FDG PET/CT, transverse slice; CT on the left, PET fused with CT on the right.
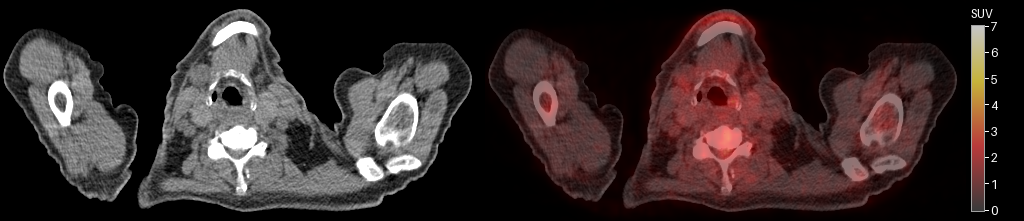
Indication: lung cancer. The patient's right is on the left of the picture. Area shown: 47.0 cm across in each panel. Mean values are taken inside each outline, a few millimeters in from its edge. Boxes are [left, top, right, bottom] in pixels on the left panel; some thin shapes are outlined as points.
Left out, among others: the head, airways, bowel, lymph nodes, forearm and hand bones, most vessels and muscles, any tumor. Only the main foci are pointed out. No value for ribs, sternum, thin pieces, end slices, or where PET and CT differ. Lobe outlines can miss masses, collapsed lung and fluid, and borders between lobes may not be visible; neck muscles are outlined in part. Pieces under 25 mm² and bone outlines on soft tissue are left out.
Level of the middle cervical spine.
[{"structure": "left deep back muscles (part)", "location": "[249, 160, 274, 186]", "uptake": "SUVmean 1.4"}, {"structure": "right deep back muscles (part)", "location": "[208, 166, 228, 184]", "uptake": "SUVmean 1.0"}, {"structure": "left clavicle", "location": "[358, 158, 382, 180]", "uptake": "SUVmean 0.9"}, {"structure": "left humerus", "location": "[375, 92, 417, 148]", "uptake": "SUVmean 1.1"}, {"structure": "right humerus", "location": "[48, 80, 72, 125]", "uptake": "SUVmean 1.2"}, {"structure": "left scapula", "location": "[385, 148, 419, 172]", "uptake": "SUVmean 0.5"}, {"structure": "cervical vertebrae (parts of two levels)", "location": "[212, 126, 256, 147] and [244, 137, 254, 147] and [209, 140, 225, 153] and outline 261,142 267,143 263,150 265,153 263,155 255,155 254,153 240,166 242,181 245,185 245,190 240,193 237,188 241,186 241,183 238,179 237,165 234,160 243,159 255,145 and [209, 153, 227, 158]", "uptake": "SUVmean 2.4"}]
There is a focus of increased uptake at the level of the middle of the neck, over 4 cm in front of the spine, near the midline (peak SUV 2.9 in this picture), at [232, 17, 250, 19].